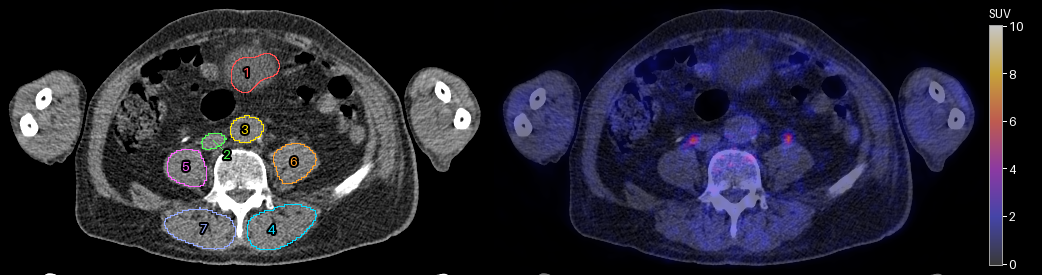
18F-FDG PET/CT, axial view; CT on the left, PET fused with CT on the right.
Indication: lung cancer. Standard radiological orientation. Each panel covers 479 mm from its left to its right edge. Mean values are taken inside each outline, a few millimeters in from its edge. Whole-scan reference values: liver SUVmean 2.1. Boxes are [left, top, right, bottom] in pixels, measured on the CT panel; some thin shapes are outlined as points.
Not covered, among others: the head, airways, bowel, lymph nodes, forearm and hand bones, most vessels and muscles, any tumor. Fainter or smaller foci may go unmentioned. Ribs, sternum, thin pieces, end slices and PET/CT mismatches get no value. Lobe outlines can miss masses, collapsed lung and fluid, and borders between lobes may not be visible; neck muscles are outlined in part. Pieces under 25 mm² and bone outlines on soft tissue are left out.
Level of the iliac crests.
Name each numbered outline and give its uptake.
1: bladder, SUV up to 1.6 here
2: IVC, mean SUV 1.1, below the liver
3: aorta, mean SUV 1.6, below the liver
4: left paraspinal muscles, mean SUV 1.4
5: right psoas muscle, mean SUV 0.9
6: left psoas muscle, mean SUV 1.0
7: right paraspinal muscles, mean SUV 1.2
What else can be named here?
Left iliac bone: outline 368,161 372,166 355,188 340,197 331,194 334,187 343,183
Vertebra: [205, 150, 272, 236]; mean SUV 1.8
There is also increased uptake at [196, 136, 202, 143] (SUV up to 5.9 here).